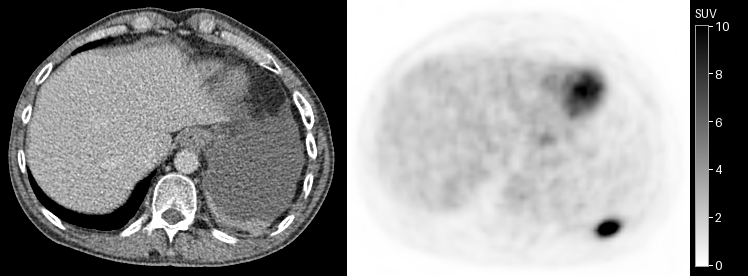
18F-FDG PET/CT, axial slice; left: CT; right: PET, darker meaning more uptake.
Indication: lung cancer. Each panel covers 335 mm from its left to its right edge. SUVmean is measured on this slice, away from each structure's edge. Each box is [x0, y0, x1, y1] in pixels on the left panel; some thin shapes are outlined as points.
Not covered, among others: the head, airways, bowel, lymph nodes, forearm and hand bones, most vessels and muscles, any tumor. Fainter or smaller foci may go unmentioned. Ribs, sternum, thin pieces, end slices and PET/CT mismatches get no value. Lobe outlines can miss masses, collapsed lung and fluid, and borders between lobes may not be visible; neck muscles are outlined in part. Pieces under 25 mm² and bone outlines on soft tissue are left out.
Level of the lung bases and upper abdomen.
The liver is at [28, 44, 219, 214], SUVmean about 2.1. Right lower lobe at outline 148,178 147,189 136,211 124,225 111,229 88,228 58,217 43,205 31,185 31,179 39,191 60,209 75,215 101,218 127,206 135,190. The right middle lobe is at [83, 42, 94, 48]. Myocardium [223, 69, 248, 97]: peak over SUV 10, where the scale ends. Right ventricle: [197, 59, 222, 75]. Aorta, [174, 149, 199, 172], SUVmean about 2.4. Inferior vena cava, [137, 146, 156, 166], SUVmean about 2.0. The left deep back muscles are at [175, 233, 231, 258], SUVmean about 0.7. Right deep back muscles, [115, 232, 165, 252], SUVmean about 0.7. The vertebra is at [143, 173, 196, 242], SUVmean about 2.4. Right ribs at [35, 62, 51, 81] and [22, 106, 30, 121] and [18, 150, 24, 171] and [42, 209, 64, 228] and [120, 220, 141, 235]. The left ribs are at [266, 61, 279, 72] and [294, 92, 311, 117] and [306, 133, 316, 157] and [305, 173, 311, 194] and [272, 215, 293, 234] and [212, 230, 238, 242].
There is a focus of increased uptake in the lower chest or upper abdomen, left of the midline (peak over SUV 10, where the scale ends), at [246, 218, 275, 237].